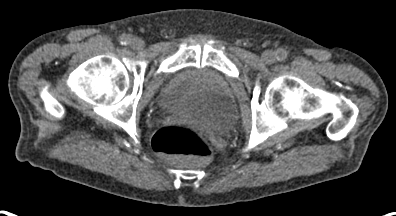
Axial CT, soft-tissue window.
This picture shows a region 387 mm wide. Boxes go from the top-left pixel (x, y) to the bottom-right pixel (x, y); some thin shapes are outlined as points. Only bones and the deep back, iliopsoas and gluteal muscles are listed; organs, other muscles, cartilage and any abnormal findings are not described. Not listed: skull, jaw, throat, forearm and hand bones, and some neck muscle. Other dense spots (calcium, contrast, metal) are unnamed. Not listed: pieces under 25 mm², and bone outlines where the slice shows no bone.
Pelvis.
| Structure | Location |
|---|---|
| left hip bone around the acetabulum | (246, 86) to (285, 150) |
| left pubic bone | (202, 41) to (238, 77) |
| right hip bone around the acetabulum | outline (123, 60) (145, 63) (141, 94) (135, 109) (135, 139) (118, 123) (96, 111) (97, 104) (111, 103) (133, 91) (134, 72) |
| right pubic bone | (157, 43) to (199, 71) |
| sacrum | (173, 171) to (204, 187) |
| left femur | (264, 74) to (357, 139) |
| right femur | (67, 55) to (128, 106) and (42, 89) to (62, 116) |
| left gluteus maximus | (209, 146) to (341, 190) |
| right gluteus maximus | outline (42, 121) (55, 126) (60, 135) (84, 135) (145, 161) (161, 172) (164, 178) (162, 187) (155, 190) (139, 187) (81, 163) (54, 156) (39, 136) |
| right gluteus medius | (26, 83) to (47, 113) |
| left iliopsoas | (291, 58) to (321, 85) |
| right iliopsoas | (85, 35) to (113, 51) |